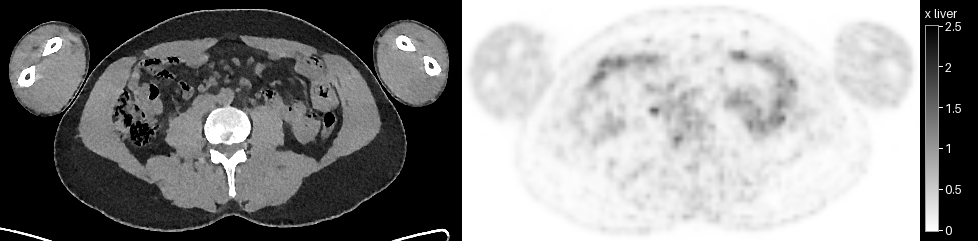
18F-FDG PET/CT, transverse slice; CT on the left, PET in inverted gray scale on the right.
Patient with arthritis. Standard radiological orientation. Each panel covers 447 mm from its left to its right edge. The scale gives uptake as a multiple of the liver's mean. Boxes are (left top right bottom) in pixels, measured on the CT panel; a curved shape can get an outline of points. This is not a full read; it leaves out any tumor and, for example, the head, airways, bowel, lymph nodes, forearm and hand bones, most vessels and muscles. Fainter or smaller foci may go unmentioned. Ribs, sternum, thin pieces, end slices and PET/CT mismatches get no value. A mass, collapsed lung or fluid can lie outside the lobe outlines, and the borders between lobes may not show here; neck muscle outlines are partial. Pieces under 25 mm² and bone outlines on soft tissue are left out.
Abdomen.
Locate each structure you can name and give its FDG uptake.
[{"structure": "aorta", "location": "(217 88 234 103)"}, {"structure": "IVC", "location": "(206 96 213 104)"}, {"structure": "left paraspinal muscles", "location": "(237 159 298 207)", "uptake": "about 0.3 x liver"}, {"structure": "right paraspinal muscles", "location": "(162 165 225 207)", "uptake": "about 0.2 x liver"}, {"structure": "left psoas muscle", "location": "(251 106 282 147)", "uptake": "about 0.2 x liver"}, {"structure": "right psoas muscle", "location": "(168 109 202 151)", "uptake": "about 0.2 x liver"}, {"structure": "vertebra", "location": "(204 107 251 144) and outline 240,151 245,154 246,163 238,164 234,170 236,195 232,198 223,165 209,161 210,156 217,153 229,162", "uptake": "about 0.6 x liver"}]